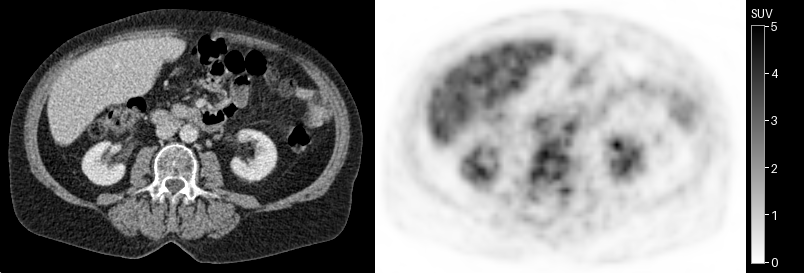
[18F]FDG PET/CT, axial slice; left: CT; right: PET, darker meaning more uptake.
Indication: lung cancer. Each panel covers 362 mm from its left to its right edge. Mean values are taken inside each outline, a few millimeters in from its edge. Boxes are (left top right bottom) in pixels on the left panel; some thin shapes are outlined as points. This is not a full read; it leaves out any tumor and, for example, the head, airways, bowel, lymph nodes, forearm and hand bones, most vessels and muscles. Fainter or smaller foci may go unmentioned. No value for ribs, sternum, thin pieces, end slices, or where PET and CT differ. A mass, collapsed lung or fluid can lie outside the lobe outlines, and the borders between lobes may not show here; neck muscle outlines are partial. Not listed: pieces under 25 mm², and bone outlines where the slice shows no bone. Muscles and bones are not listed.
The slice passes through the abdomen.
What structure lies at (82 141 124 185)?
Right kidney, SUVmean 2.8, similar to the liver.
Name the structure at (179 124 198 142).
Aorta, SUVmean 2.3, below the liver.
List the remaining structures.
Liver: (47 37 184 145); SUVmean 2.8
Pancreas: (171 103 193 117)
Inferior vena cava: (156 123 176 139)
Left kidney: (231 129 276 180); SUVmean 2.3, below the liver